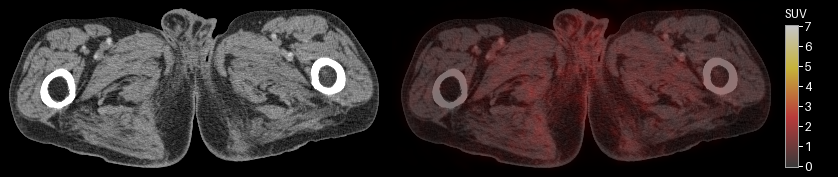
PET/CT with FDG, axial view; left: CT; right: fused PET/CT.
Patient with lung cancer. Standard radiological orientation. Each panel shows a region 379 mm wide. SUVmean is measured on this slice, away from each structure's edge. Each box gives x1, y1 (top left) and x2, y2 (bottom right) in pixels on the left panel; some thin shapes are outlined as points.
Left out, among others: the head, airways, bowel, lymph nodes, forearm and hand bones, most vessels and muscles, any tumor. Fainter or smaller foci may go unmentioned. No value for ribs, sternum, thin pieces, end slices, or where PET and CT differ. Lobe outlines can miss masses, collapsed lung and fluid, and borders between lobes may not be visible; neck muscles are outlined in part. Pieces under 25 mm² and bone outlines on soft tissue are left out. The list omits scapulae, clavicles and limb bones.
Level of the upper thighs, below the pelvic bones.
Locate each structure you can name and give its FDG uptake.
[{"structure": "left gluteus maximus", "location": "x1=255 y1=108 x2=331 y2=138", "uptake": "SUVmean about 0.5"}, {"structure": "right gluteus maximus", "location": "x1=68 y1=113 x2=155 y2=154", "uptake": "SUVmean about 0.6"}]